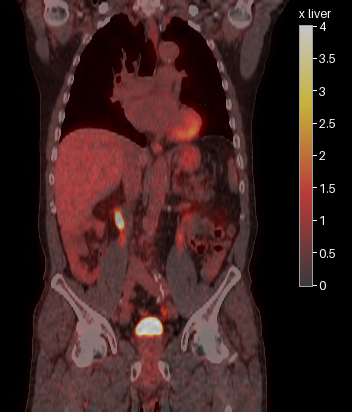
[18F]FDG PET/CT, coronal reformat; PET fused with CT.
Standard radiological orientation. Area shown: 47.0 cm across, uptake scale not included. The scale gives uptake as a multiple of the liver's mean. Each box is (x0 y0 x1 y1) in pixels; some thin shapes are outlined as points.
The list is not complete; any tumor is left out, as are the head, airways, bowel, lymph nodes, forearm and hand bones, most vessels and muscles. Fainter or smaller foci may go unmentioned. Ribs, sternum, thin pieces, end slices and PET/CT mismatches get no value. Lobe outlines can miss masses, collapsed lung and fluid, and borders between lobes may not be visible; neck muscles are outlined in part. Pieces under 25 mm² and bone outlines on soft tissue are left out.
The plane lies in the middle of the trunk.
On this slice:
Left adrenal gland: (172 175 182 196)
Urinary bladder: (135 318 161 339); peak above 4 times the liver's mean, the top of the scale
Liver: (54 128 131 233) and (140 150 146 164); mean uptake on this slice 1.0 times the whole liver's mean
Left lower lobe: (213 131 231 139)
Right lower lobe: (60 106 146 146); mean uptake 0.3 times the liver's
Right middle lobe: (67 94 118 108)
Left upper lobe: (162 19 230 130); mean uptake 0.2 times the liver's
Right upper lobe: (68 16 143 102); mean uptake 0.2 times the liver's
Pancreas: (185 184 213 202); mean uptake 0.6 times the liver's
Spleen: (228 159 237 193); mean uptake 0.5 times the liver's
Stomach: (172 147 200 171); mean uptake 1.1 times the liver's
Myocardium: (169 109 201 139); mean uptake 1.6 times the liver's
Left atrium: (128 97 177 133); mean uptake 0.7 times the liver's
Left ventricle: (172 115 189 130)
Aorta: (142 156 169 239) and (160 44 178 61); mean uptake 0.7 times the liver's
Left iliac artery: (153 272 168 292); mean uptake 0.6 times the liver's
Right iliac artery: (120 300 124 305) and (113 315 116 320)
Left iliac vein: (137 272 159 296) and (166 303 176 317); mean uptake 0.7 times the liver's
Right common iliac vein: (123 272 138 296); mean uptake 0.7 times the liver's
Right iliac vein: (120 309 129 324)
Inferior vena cava: (122 144 141 233) and (130 253 140 267); mean uptake 0.7 times the liver's
Portal and splenic vein: (188 175 203 183)
Pulmonary artery: (114 78 153 99) and (156 69 175 83); mean uptake 0.7 times the liver's
Left gluteus medius: (233 284 253 339); mean uptake 0.3 times the liver's
Right gluteus medius: (38 293 60 345); mean uptake 0.3 times the liver's
Left gluteus minimus: (221 290 237 342); mean uptake 0.3 times the liver's
Right gluteus minimus: (59 297 74 336); mean uptake 0.4 times the liver's
Left iliopsoas: (166 247 224 314) and (213 368 222 383); mean uptake 0.2 times the liver's
Right iliopsoas: (69 237 126 317) and (75 371 86 386); mean uptake 0.3 times the liver's
Left ilium and acetabulum: outline 232,265 237,268 239,277 235,283 231,284 217,309 215,318 216,333 202,330 197,336 188,336 185,349 181,349 183,331 188,321 195,312 198,312 208,300 215,296 215,293 224,283; mean uptake 0.3 times the liver's
Left pubic bone: (158 362 169 380)
Right ilium and acetabulum: outline 55,275 61,275 66,286 75,293 81,303 85,303 89,309 93,309 102,318 105,318 116,340 116,352 112,352 108,339 100,339 99,336 81,336 78,333 79,318 75,309 69,300 63,296 62,292 58,292 57,289 51,286 51,281; mean uptake 0.4 times the liver's
Right inferior pubic (ischiopubic) ramus: (131 362 141 380)
Left clavicle: (189 6 196 15)
Right clavicle: (100 3 107 11)
Left femur: (191 328 234 364) and (224 403 231 411); mean uptake 0.2 times the liver's
Right femur: (72 334 106 367); mean uptake 0.3 times the liver's
Left humerus: (228 0 253 27); mean uptake 0.2 times the liver's
Right humerus: (44 0 68 27); mean uptake 0.2 times the liver's
Vertebrae (parts of two levels): (137 0 159 5) and (143 9 152 15)
Right ribs: (134 3 138 8) and (98 19 109 27) and (84 34 91 43) and (73 56 79 65) and (67 75 73 83) and (64 94 69 102) and (59 112 64 121) and (55 128 60 139) and (51 150 56 161) and (49 175 53 183)
Left ribs: (188 22 199 30) and (207 41 213 49) and (217 62 223 71) and (222 81 227 90) and (226 100 230 108) and (229 119 234 127) and (233 137 239 149) and (238 156 242 168) and (240 181 243 193)
Further areas of uptake in the abdomen or pelvis: (114 209 123 230); peak above 4 times the liver's mean, the top of the scale.